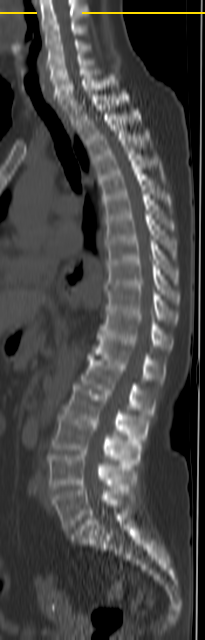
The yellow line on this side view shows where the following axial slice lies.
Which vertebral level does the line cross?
The line runs through the body of C2.
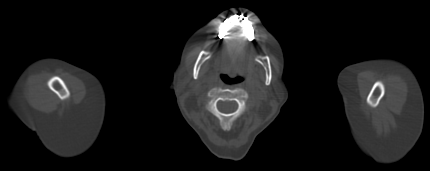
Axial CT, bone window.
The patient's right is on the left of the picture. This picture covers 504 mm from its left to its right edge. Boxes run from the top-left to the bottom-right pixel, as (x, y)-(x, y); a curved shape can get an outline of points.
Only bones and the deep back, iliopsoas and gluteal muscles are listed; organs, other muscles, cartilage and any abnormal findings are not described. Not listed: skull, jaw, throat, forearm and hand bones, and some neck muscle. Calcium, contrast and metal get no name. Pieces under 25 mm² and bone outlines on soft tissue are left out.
Labeled structures:
C2: (206, 88)-(247, 129)
Left humerus: (367, 81)-(384, 106)
Right humerus: (47, 76)-(69, 99)